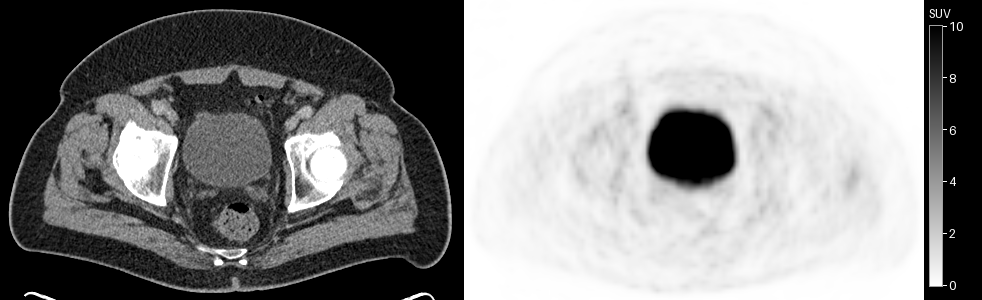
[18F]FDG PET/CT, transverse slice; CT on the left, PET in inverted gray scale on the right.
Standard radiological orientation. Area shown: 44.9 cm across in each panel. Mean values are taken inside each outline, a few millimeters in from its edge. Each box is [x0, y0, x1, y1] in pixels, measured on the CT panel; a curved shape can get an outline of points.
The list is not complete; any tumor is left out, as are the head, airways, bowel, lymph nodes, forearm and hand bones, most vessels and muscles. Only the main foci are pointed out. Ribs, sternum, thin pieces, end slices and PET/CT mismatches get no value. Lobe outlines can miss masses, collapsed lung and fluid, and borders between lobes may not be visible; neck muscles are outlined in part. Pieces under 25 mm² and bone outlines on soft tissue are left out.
Pelvis.
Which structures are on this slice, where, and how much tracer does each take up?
Outlined structures:
- Urinary bladder: [183, 112, 270, 183]; peak above SUV 10, the top of the scale
- Left external iliac or femoral artery: [298, 105, 312, 118]
- Right external iliac artery: [152, 102, 165, 113]
- Left external iliac or femoral vein: [286, 116, 298, 130]
- Right external iliac or femoral vein: [166, 108, 177, 123]
- Left gluteus maximus: outline 401,196 409,199 412,211 411,224 405,229 332,244 288,263 266,264 261,260 279,239 301,228 368,213; SUVmean 0.8
- Right gluteus maximus: outline 53,196 93,210 125,216 163,231 194,248 200,255 200,264 184,266 120,238 55,223 47,217 46,209; SUVmean 0.7
- Left gluteus medius: [367, 198, 379, 204]
- Right gluteus medius: [56, 133, 97, 200]; SUVmean 0.8
- Left gluteus minimus: outline 366,134 375,142 374,161 365,180 350,190 366,155; SUVmean 0.7
- Right gluteus minimus: outline 96,133 100,133 103,157 125,185 125,192 113,189 90,166 90,145; SUVmean 0.9
- Left iliopsoas: [301, 99, 359, 132]; SUVmean 1.1
- Right iliopsoas: [107, 98, 165, 130]; SUVmean 1.0
- Left hip bone around the acetabulum: [284, 131, 342, 212]; SUVmean 1.3
- Right ilium and acetabulum: [113, 121, 177, 206]; SUVmean 1.4
- Sacrum: [199, 247, 246, 264]
- Left femur: [310, 148, 347, 181]; SUVmean 0.7